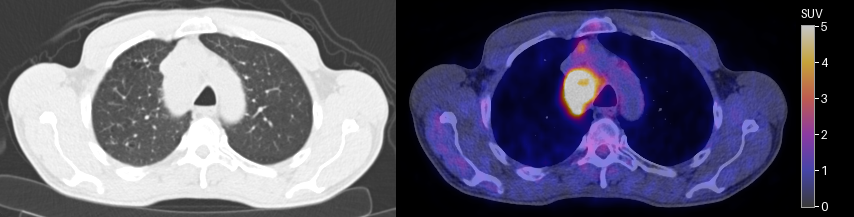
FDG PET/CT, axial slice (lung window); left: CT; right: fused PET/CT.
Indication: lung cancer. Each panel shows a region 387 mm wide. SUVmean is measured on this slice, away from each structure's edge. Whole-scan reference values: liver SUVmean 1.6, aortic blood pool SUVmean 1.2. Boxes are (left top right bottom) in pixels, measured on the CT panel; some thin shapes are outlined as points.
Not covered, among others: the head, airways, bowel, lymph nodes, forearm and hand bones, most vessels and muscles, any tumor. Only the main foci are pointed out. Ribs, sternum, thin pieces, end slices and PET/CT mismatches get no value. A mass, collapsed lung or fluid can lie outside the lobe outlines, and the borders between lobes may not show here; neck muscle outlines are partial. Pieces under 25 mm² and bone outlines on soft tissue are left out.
The slice passes through the chest.
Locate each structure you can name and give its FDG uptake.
Left lower lobe at (241 154 283 164). Left upper lobe, (200 32 312 159), SUVmean 0.4, well below the liver. Right upper lobe (92 39 191 165): SUVmean 0.6, well below the liver. The aorta is at (218 71 240 111). The left deep back muscles are at (207 165 239 185), SUVmean 0.9. The right deep back muscles are at (163 165 197 185), SUVmean 1.0. Left scapula at outline 345,120 353,120 357,129 344,136 340,153 319,172 316,184 322,190 317,192 305,187 288,196 286,193 292,187 310,180 336,154 341,145. Right scapula at outline 44,112 51,112 56,118 55,127 57,132 57,139 58,140 58,144 63,155 80,171 98,179 101,182 102,185 102,190 101,191 98,191 97,186 92,181 89,180 82,180 74,185 69,185 64,181 64,180 70,179 74,175 74,170 59,151 55,144 54,129 53,127 49,123 47,122 42,122 40,120 40,117. The sternum is at (176 17 215 36). Vertebrae (parts of two levels) (196 119 219 133) and outline 193,123 209,136 217,134 217,148 232,160 234,170 219,161 203,165 184,162 173,167 172,163 187,153 187,136 and (201 168 206 187): SUVmean 1.4. Right ribs: (107 34 145 67) and (81 97 89 127) and (177 137 185 150) and (90 143 108 164) and (118 168 145 179). The left ribs are at (244 32 288 56) and (313 103 320 128) and outline 223,136 234,152 250,162 271,169 274,175 249,172 238,165 221,149 220,141 and (290 149 308 167).
There is a focus of increased uptake in the right lung field, in or next to the right upper lobe (peak above SUV 5, the top of the scale), at (161 67 204 118). A focus of increased uptake lies in the chest, right of the midline, at (178 44 184 51); peak SUV 3.0 in this picture.